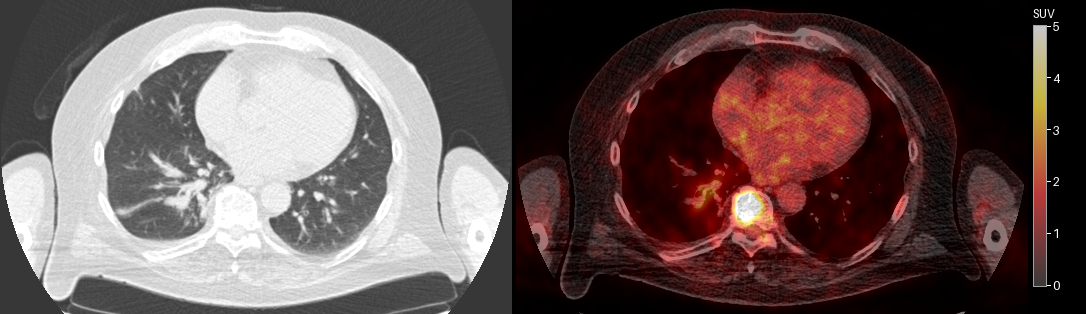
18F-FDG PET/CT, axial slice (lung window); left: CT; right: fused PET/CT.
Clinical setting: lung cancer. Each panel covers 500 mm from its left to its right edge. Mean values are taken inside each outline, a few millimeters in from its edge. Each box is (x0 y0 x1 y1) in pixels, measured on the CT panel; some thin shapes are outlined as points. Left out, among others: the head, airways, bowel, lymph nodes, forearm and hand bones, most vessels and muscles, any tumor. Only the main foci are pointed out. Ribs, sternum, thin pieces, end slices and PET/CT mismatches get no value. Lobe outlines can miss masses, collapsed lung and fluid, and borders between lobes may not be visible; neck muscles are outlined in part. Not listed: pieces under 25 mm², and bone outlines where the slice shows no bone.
Thoracic level.
[{"structure": "left lower lobe", "location": "(269 163 388 256)", "uptake": "SUVmean 0.6"}, {"structure": "right lower lobe", "location": "(104 124 233 240)", "uptake": "SUVmean 0.6"}, {"structure": "right middle lobe", "location": "(114 50 231 145)", "uptake": "SUVmean 0.5"}, {"structure": "left upper lobe", "location": "(328 58 391 166)", "uptake": "SUVmean 0.5"}, {"structure": "myocardium", "location": "outline 317,80 331,81 347,90 353,104 353,123 344,145 330,162 316,168 295,168 294,161 314,157 337,136 343,122 343,103 336,92 320,88 309,92 291,111 278,112 268,106 297,87", "uptake": "SUVmean 1.2"}, {"structure": "left atrium", "location": "(228 130 291 172)", "uptake": "SUVmean 1.8"}, {"structure": "right atrium", "location": "(194 73 239 140)", "uptake": "SUVmean 1.7"}, {"structure": "left ventricle", "location": "(260 89 342 160)", "uptake": "SUVmean 1.8"}, {"structure": "right ventricle", "location": "(228 61 316 103)", "uptake": "SUVmean 1.5"}, {"structure": "aorta", "location": "(261 181 290 212) and (240 106 245 112)", "uptake": "SUVmean 1.5"}, {"structure": "left deep back muscles", "location": "(241 252 296 282)", "uptake": "SUVmean 0.6"}, {"structure": "right deep back muscles", "location": "(177 247 227 274)", "uptake": "SUVmean 0.8"}, {"structure": "left humerus", "location": "(467 218 490 251)", "uptake": "SUVmean 0.3"}, {"structure": "right humerus", "location": "(15 222 31 249)"}, {"structure": "sternum", "location": "(238 27 284 45)"}, {"structure": "vertebrae (parts of two levels)", "location": "(216 188 257 230) and (216 235 260 256) and (232 261 237 271)", "uptake": "SUVmean 1.8 outside the focus"}, {"structure": "right ribs", "location": "(151 42 193 66) and (111 92 122 112) and (95 143 103 165) and (100 193 116 225) and outline 215,225 215,232 190,251 163,259 149,259 144,256 146,252 157,254 182,246 207,233"}, {"structure": "left ribs", "location": "(357 73 379 102) and (392 141 400 162) and (375 195 391 223) and (266 239 285 251) and (321 240 364 266)"}]
There is a focus of increased uptake in the spine (peak above SUV 5, the top of the scale), at (219 192 245 222).